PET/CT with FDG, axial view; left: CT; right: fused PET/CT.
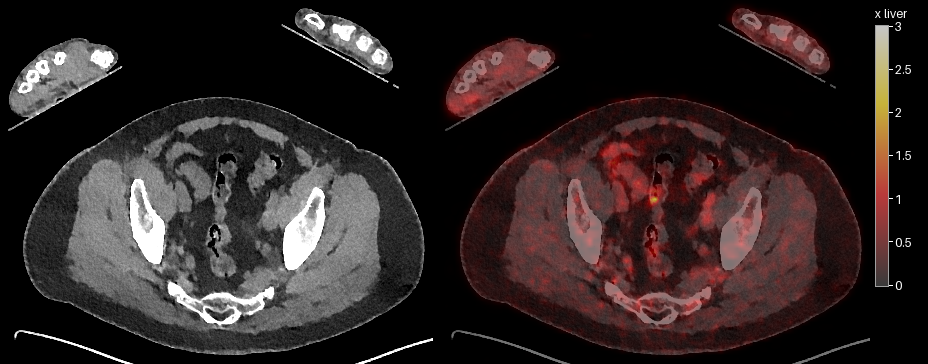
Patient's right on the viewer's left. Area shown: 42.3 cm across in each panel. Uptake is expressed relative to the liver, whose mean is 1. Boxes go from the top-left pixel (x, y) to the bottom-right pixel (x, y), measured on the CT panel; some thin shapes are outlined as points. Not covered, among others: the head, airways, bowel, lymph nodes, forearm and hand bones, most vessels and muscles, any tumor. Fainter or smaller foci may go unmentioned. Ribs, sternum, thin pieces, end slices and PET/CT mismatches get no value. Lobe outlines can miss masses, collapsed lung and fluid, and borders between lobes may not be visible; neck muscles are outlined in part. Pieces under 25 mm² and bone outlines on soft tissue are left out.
The slice passes through the pelvis.
Structures:
Left external iliac artery: (267, 189) to (279, 205)
Right external iliac artery: (175, 180) to (185, 192)
Left external iliac vein: (263, 205) to (277, 228)
Right external iliac vein: (178, 191) to (191, 212)
Left gluteus maximus: outline (372, 253) (376, 259) (376, 278) (356, 301) (316, 318) (272, 329) (258, 327) (255, 319) (263, 311) (283, 305) (301, 294) (328, 290) (346, 282); mean uptake 0.3 times the liver's
Right gluteus maximus: outline (75, 242) (115, 270) (146, 283) (163, 299) (177, 306) (182, 319) (167, 322) (147, 315) (78, 278) (70, 267); mean uptake 0.3 times the liver's
Left gluteus medius: (295, 182) to (374, 287); mean uptake 0.3 times the liver's
Right gluteus medius: (75, 169) to (140, 272); mean uptake 0.3 times the liver's
Left gluteus minimus: (315, 186) to (342, 258); mean uptake 0.2 times the liver's
Right gluteus minimus: (109, 171) to (134, 247); mean uptake 0.2 times the liver's
Left iliopsoas: (275, 168) to (326, 221); mean uptake 0.2 times the liver's
Right iliopsoas: (133, 160) to (176, 216); mean uptake 0.3 times the liver's
Left ilium: (284, 188) to (324, 270) and (267, 288) to (273, 296); mean uptake 0.4 times the liver's
Right ilium: (130, 178) to (163, 264) and (168, 284) to (172, 290); mean uptake 0.4 times the liver's
Sacrum: (172, 285) to (266, 324); mean uptake 0.5 times the liver's